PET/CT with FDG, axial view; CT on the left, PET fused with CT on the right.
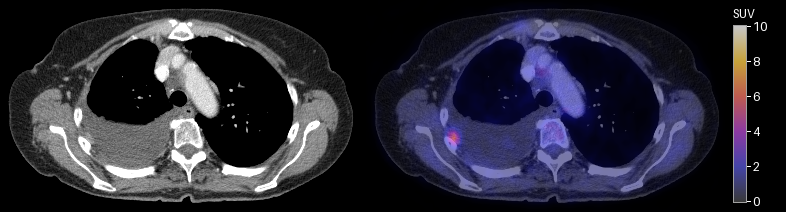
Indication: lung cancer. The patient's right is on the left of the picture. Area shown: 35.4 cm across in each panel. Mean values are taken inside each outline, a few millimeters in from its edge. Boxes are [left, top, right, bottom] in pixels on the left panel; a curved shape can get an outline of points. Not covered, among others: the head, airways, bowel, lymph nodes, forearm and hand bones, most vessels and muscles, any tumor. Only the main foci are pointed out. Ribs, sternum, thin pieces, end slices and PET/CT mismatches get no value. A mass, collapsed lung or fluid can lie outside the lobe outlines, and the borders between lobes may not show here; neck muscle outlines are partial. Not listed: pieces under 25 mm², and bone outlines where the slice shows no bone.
Thoracic level.
| Structure | Location | Uptake |
|---|---|---|
| left lower lobe | [223, 154, 265, 165] | - |
| left upper lobe | [187, 37, 291, 157] | SUVmean about 0.4 |
| right upper lobe | [87, 41, 171, 125] | SUVmean about 0.6 |
| aorta | [186, 72, 215, 113] | SUVmean about 1.7 |
| left deep back muscles | [193, 165, 220, 184] | SUVmean about 0.9 |
| right deep back muscles | [156, 163, 185, 184] | SUVmean about 1.0 |
| left scapula | outline 313,121 318,121 318,125 307,133 301,152 279,173 276,184 261,190 255,189 257,186 271,181 294,158 302,145 304,130 | - |
| right scapula | outline 50,126 62,128 73,155 114,189 95,187 91,174 73,159 63,138 51,131 | - |
| sternum | [169, 21, 192, 40] | - |
| vertebra | [170, 118, 202, 147] and outline 176,152 186,160 195,155 205,155 205,159 201,159 192,166 189,172 189,179 186,169 172,157 172,154 | SUVmean about 2.3 |
| right ribs | [75, 111, 82, 127] and [79, 138, 89, 154] and [109, 167, 153, 177] | - |
| left ribs | [226, 37, 245, 45] and [287, 85, 296, 104] and [287, 125, 297, 144] and [223, 166, 260, 174] | - |
Focal uptake in the chest, right of the midline, next to a right rib, at [82, 131, 92, 143]: peak SUV 5.7 in this picture.